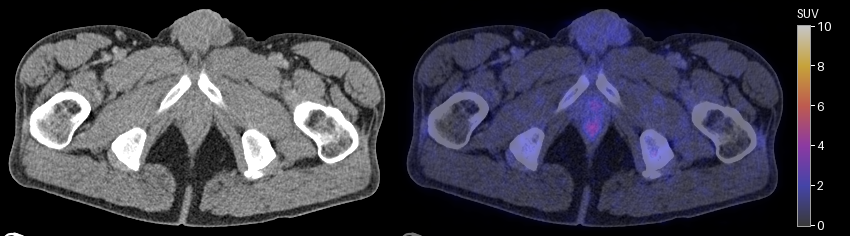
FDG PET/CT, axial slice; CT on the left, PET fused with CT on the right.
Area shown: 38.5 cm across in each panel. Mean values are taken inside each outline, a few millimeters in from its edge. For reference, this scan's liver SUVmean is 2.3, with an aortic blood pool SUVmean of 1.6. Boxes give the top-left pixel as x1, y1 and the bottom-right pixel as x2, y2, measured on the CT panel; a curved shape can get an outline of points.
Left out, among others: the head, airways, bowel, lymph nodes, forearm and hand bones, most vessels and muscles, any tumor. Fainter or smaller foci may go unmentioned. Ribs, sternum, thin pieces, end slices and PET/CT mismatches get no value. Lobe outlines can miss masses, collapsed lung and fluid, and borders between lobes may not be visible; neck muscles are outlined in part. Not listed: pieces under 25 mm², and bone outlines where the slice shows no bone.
Pelvic level.
Structures:
Left gluteus maximus: x1=206 y1=164 x2=363 y2=214; SUVmean about 0.6
Right gluteus maximus: x1=26 y1=145 x2=171 y2=209; SUVmean about 0.6
Left iliopsoas: x1=293 y1=70 x2=323 y2=97; SUVmean about 0.7
Right iliopsoas: x1=73 y1=70 x2=94 y2=90; SUVmean about 0.8
Left ischium: x1=243 y1=128 x2=274 y2=178; SUVmean about 1.6
Left pubic bone: x1=198 y1=70 x2=225 y2=109; SUVmean about 1.3
Right ischium: x1=112 y1=128 x2=146 y2=170; SUVmean about 1.5
Right pubic bone: outline 184,74 188,76 189,86 171,106 158,112 161,102; SUVmean about 1.2
Left femur: x1=293 y1=100 x2=358 y2=163; SUVmean about 0.6
Right femur: x1=30 y1=92 x2=90 y2=148; SUVmean about 0.5